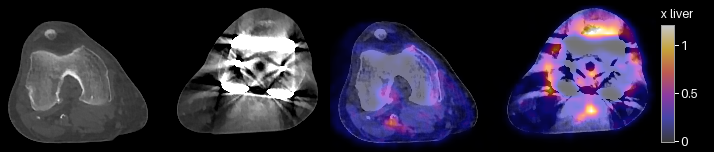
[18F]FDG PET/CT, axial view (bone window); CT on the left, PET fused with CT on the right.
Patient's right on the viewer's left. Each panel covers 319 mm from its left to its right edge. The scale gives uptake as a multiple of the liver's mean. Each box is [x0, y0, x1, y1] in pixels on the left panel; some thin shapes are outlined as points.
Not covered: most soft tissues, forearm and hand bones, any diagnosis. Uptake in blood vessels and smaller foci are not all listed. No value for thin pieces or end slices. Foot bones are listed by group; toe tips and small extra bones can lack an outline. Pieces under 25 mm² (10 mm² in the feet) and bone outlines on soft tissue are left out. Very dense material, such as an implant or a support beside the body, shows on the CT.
Knee region.
Left femur, [209, 27, 309, 104], mean uptake 0.2 times the liver's outside the focus. Right femur, [25, 45, 111, 110], mean uptake 0.1 times the liver's. Left patella: [258, 19, 289, 31]. Right patella at [45, 29, 56, 37].
Focal uptake in the left femur, at [216, 66, 220, 70]: peak uptake 0.8 times the liver's mean. A blood vessel, other physiologic uptake, inflammation or a lesion can look like this.